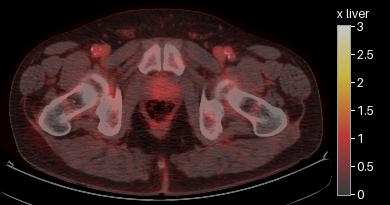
PET/CT with FDG, transverse slice; fused image.
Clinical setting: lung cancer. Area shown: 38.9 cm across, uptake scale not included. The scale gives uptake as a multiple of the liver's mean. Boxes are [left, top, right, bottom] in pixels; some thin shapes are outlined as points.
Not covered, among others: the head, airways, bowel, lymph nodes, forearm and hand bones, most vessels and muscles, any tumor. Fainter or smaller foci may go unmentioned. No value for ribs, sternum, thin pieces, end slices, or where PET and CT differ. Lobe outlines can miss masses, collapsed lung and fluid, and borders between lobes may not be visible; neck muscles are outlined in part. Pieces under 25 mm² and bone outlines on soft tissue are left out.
Pelvis.
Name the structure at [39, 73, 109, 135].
Right femur, about 0.2 x liver.
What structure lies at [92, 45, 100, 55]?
Right femoral artery.
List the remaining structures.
Coccyx or lowest sacrum: [159, 163, 163, 167]
Right femoral vein: [101, 45, 109, 53]
Left iliopsoas muscle: [237, 57, 263, 91]; about 0.2 x liver
Right pubis: [138, 44, 160, 73]; about 0.4 x liver
Left pubis: [163, 43, 184, 74]; about 0.4 x liver
Left femur: [215, 79, 286, 136]; about 0.2 x liver
Right iliopsoas muscle: [61, 52, 89, 81]; about 0.3 x liver
Right acetabulum and ischium: [96, 89, 121, 135]; about 0.4 x liver
Right gluteus maximus: [51, 139, 144, 180]; about 0.2 x liver
Left femoral vein: [213, 47, 224, 59]
Left ischium: [199, 94, 222, 139]; about 0.4 x liver
Left gluteus maximus: [178, 137, 290, 176]; about 0.2 x liver
Left femoral artery: [225, 48, 234, 59]